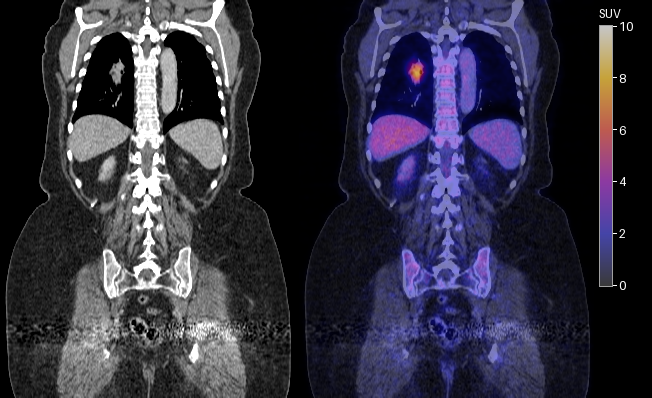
PET/CT with FDG, coronal view; left: CT; right: fused PET/CT.
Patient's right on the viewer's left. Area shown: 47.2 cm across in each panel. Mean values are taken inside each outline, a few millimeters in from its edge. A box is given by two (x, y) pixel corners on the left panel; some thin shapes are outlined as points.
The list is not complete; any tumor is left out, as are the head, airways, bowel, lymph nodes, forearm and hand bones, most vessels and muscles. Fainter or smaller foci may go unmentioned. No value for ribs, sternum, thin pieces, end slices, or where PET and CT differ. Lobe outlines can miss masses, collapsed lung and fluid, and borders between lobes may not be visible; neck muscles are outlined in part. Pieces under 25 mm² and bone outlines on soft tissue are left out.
The plane lies in the back part of the trunk.
Left kidney: (182, 158)-(187, 162). Right kidney: (98, 156)-(115, 181). Liver (69, 115)-(129, 162): SUVmean 3.8. Left lower lobe (163, 32)-(222, 132): SUVmean 0.8. The right lower lobe is at (73, 43)-(133, 127), SUVmean 1.0. The right upper lobe is at (95, 34)-(126, 50). Spleen, (169, 120)-(222, 170), SUVmean 2.8. Aorta, (160, 49)-(176, 114), SUVmean 2.5. Left deep back muscles (155, 190)-(189, 256) and (151, 0)-(169, 25): SUVmean 1.0. Right deep back muscles, (104, 203)-(141, 262) and (125, 4)-(143, 31), SUVmean 1.0. Left gluteus maximus (184, 267)-(242, 397): SUVmean 0.8. Right gluteus maximus, (62, 263)-(114, 397), SUVmean 0.9. The left gluteus medius is at (191, 253)-(201, 273). Right gluteus medius: (97, 257)-(102, 269). The left hip bone is at (174, 246)-(191, 296) and (188, 344)-(197, 361), SUVmean 2.6. The right hip bone is at (103, 248)-(120, 297) and (104, 349)-(108, 358), SUVmean 2.6. Sacrum, (115, 259)-(178, 296), SUVmean 1.8. Left scapula outline (216, 0) (222, 0) (223, 2) (214, 21) (214, 27) (221, 43) (227, 85) (225, 83) (220, 45) (213, 28) (199, 23) (185, 22) (204, 23) (208, 21): SUVmean 1.1. The right scapula is at outline (76, 8) (81, 9) (81, 20) (84, 23) (95, 24) (99, 23) (100, 21) (102, 22) (100, 22) (99, 25) (86, 27) (82, 30) (78, 38) (74, 74) (71, 74) (76, 43) (80, 31) (79, 24) (76, 18). Vertebrae (parts of 17 levels) (146, 8)-(149, 14) and (144, 17)-(150, 25) and (159, 21)-(166, 29) and (127, 23)-(130, 25) and (139, 26)-(157, 35) and (132, 34)-(143, 42) and (151, 34)-(158, 42) and (139, 47)-(155, 61) and (137, 62)-(154, 76) and (136, 77)-(155, 89) and (136, 90)-(155, 102) and (136, 103)-(157, 117) and (136, 118)-(158, 132) and (136, 135)-(159, 147) and (135, 152)-(139, 162) and (153, 154)-(157, 164) and outline (137, 169) (139, 169) (145, 182) (153, 174) (153, 169) (157, 169) (160, 175) (168, 175) (169, 177) (168, 179) (160, 179) (154, 184) (154, 196) (150, 194) (148, 187) (145, 187) (139, 196) (139, 182) (130, 181) (126, 177) (135, 173) and (155, 184)-(160, 196) and (132, 186)-(138, 196) and (122, 193)-(124, 198) and (137, 195)-(155, 211) and (158, 205)-(160, 209) and (132, 207)-(136, 213) and (143, 212)-(152, 226) and (143, 231)-(154, 245) and (139, 246)-(155, 258): SUVmean 2.9. The right ribs are at (123, 32)-(130, 37) and (90, 38)-(99, 44) and (132, 45)-(136, 53) and (84, 53)-(89, 61) and (134, 56)-(137, 65) and (78, 68)-(85, 76) and (76, 84)-(80, 91) and (73, 101)-(75, 110) and (68, 124)-(70, 132) and (67, 150)-(70, 160) and (129, 154)-(133, 162) and (76, 180)-(79, 187) and (90, 203)-(92, 206). The left ribs are at outline (170, 23) (189, 26) (190, 28) (193, 28) (199, 32) (201, 37) (195, 33) (184, 31) (183, 29) (170, 27) and (160, 34)-(165, 38) and (156, 45)-(159, 53) and (206, 47)-(212, 53) and (212, 62)-(216, 68) and (216, 77)-(220, 85) and (219, 92)-(222, 100) and (221, 107)-(224, 115) and (223, 128)-(226, 138) and (222, 156)-(225, 164) and (159, 156)-(163, 162) and (212, 180)-(216, 189).
Focal uptake in the chest, right of the midline, at (111, 64)-(122, 80): peak SUV 7.8 in this picture.